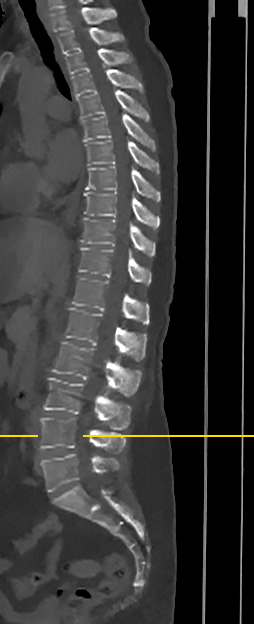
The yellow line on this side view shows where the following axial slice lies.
The slice is at L4.
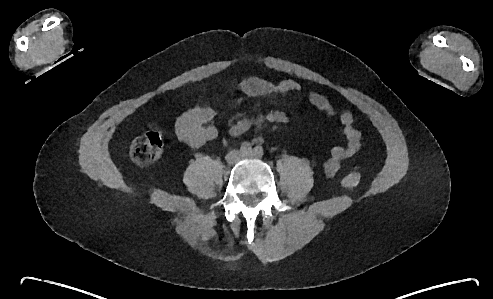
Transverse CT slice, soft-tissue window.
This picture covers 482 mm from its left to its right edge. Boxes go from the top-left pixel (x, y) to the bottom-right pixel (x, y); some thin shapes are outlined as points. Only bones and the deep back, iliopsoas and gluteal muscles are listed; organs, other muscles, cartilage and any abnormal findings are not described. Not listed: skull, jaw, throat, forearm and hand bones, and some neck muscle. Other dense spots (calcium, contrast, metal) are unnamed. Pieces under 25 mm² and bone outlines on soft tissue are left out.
The L4 vertebra is at outline (253, 159) (268, 165) (274, 177) (275, 193) (288, 209) (279, 210) (272, 204) (269, 213) (259, 209) (250, 243) (244, 214) (239, 210) (231, 220) (227, 220) (226, 208) (222, 204) (212, 205) (223, 198) (232, 168) (241, 160). The left deep back muscles are at (258, 213) to (318, 258). Right deep back muscles at (178, 213) to (243, 258). Left psoas: (278, 157) to (311, 198). The right psoas is at (186, 156) to (223, 195).